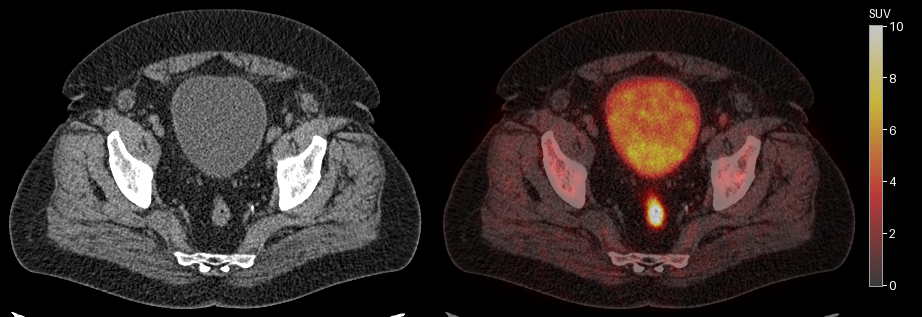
PET/CT with FDG, axial slice; left: CT; right: fused PET/CT.
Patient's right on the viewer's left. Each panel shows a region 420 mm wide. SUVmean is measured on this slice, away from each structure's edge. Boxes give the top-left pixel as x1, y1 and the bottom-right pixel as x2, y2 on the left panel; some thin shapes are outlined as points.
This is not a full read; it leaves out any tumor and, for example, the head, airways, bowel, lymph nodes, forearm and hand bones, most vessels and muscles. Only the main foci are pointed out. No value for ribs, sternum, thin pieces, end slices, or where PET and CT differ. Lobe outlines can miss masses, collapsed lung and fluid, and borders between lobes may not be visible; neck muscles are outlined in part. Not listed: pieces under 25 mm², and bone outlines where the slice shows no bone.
The slice passes through the pelvis.
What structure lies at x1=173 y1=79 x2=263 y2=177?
Urinary bladder, peak SUV 7.5 in this picture.
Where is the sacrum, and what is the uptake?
At x1=174 y1=252 x2=253 y2=271; SUVmean 1.1.
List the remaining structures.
Left external iliac artery: x1=276 y1=127 x2=281 y2=135
Right external iliac artery: x1=148 y1=115 x2=158 y2=123
Right gluteus minimus: outline 90,135 98,136 101,141 104,169 127,203 108,198 91,175 85,160 85,139; SUVmean 0.8
Right iliopsoas: x1=104 y1=115 x2=155 y2=163; SUVmean 1.0
Right external iliac vein: x1=153 y1=123 x2=164 y2=135
Right gluteus maximus: x1=48 y1=209 x2=176 y2=282; SUVmean 0.8
Left iliopsoas: x1=274 y1=118 x2=333 y2=155; SUVmean 0.8
Left gluteus maximus: x1=251 y1=221 x2=375 y2=279; SUVmean 0.6
Left external iliac vein: x1=267 y1=127 x2=276 y2=142
Left gluteus medius: x1=301 y1=147 x2=378 y2=223; SUVmean 0.8
Right gluteus medius: x1=56 y1=138 x2=103 y2=220; SUVmean 1.0
Left gluteus minimus: x1=310 y1=141 x2=343 y2=205; SUVmean 0.9
Left ilium: x1=277 y1=136 x2=326 y2=209; SUVmean 1.7
Right ilium: x1=108 y1=132 x2=152 y2=208; SUVmean 2.0
There is also increased uptake at x1=211 y1=196 x2=230 y2=227 (peak above SUV 10, the top of the scale).